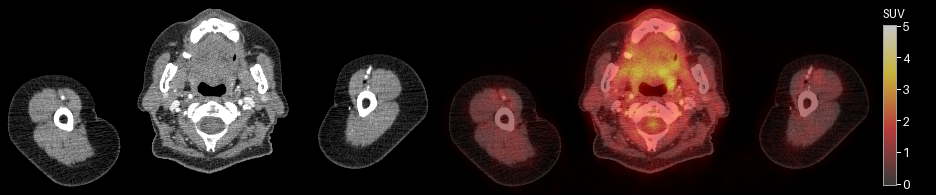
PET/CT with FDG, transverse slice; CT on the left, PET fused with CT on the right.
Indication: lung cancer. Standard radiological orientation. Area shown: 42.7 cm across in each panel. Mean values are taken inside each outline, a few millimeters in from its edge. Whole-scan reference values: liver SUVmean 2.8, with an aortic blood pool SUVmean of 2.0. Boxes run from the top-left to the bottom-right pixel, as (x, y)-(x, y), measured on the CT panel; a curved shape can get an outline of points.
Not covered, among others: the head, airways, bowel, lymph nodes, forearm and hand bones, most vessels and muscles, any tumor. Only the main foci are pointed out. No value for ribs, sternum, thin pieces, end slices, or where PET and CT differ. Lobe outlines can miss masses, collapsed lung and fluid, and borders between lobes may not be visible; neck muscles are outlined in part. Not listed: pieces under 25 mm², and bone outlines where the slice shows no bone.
Level of the upper cervical spine.
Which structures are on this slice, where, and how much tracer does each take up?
Left humerus, (357, 90)-(376, 116), SUVmean 0.8. The right humerus is at (54, 108)-(73, 130), SUVmean 0.7. Cervical vertebrae (parts of two levels) at (193, 102)-(233, 124) and (188, 104)-(195, 115) and (228, 104)-(236, 115) and (196, 128)-(226, 150).